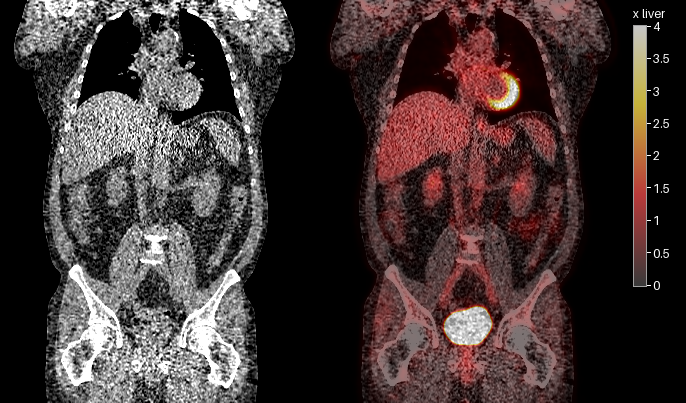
18F-FDG PET/CT, coronal view; left: CT; right: fused PET/CT.
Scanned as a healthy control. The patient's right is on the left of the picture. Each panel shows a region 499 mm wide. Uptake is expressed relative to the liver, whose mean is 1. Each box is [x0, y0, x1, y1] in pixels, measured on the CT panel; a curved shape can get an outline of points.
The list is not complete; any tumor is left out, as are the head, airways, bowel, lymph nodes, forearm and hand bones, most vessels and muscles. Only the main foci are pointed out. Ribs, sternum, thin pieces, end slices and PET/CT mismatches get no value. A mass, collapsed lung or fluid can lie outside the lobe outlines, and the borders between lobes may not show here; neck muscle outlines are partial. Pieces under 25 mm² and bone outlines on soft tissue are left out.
The plane lies in the middle of the trunk.
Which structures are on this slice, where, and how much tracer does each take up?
The left adrenal gland is at [178, 151, 184, 168]. Urinary bladder [132, 322, 170, 338]: peak above 4 times the liver's mean, the top of the scale. Left kidney at [192, 171, 219, 217]. Right kidney [106, 169, 126, 207]: mean uptake 1.1 times the liver's. Liver [61, 94, 154, 185]: here 1.0 times the whole liver's mean. Left lower lobe [173, 95, 240, 125]: mean uptake 0.2 times the liver's. The right lower lobe is at [78, 81, 138, 106], mean uptake 0.3 times the liver's. Right middle lobe [82, 67, 138, 85]: mean uptake 0.2 times the liver's. Left upper lobe [180, 12, 233, 97]: mean uptake 0.2 times the liver's. The right upper lobe is at [87, 13, 139, 71], mean uptake 0.2 times the liver's. Spleen [201, 119, 239, 166]: mean uptake 0.7 times the liver's. Stomach [173, 129, 198, 147]: mean uptake 0.9 times the liver's. Myocardium [176, 73, 201, 109]: above 4 times the liver's mean, the top of the scale. Left atrium [148, 69, 180, 102]: mean uptake 1.1 times the liver's. Right atrium at [143, 84, 154, 99]. The left ventricle is at [177, 79, 192, 102], mean uptake 0.9 times the liver's. Aorta, [154, 152, 168, 209] and [155, 35, 177, 52], mean uptake 0.8 times the liver's. The left iliac vein is at outline 157,264 166,264 168,267 180,296 180,304 177,304 173,298 169,281 155,269, mean uptake 0.9 times the liver's. The right iliac vein is at outline 140,264 146,265 145,273 135,287 130,304 128,307 124,307 124,299, mean uptake 0.8 times the liver's. Inferior vena cava, [133, 139, 147, 225] and [140, 100, 157, 129], mean uptake 0.8 times the liver's. Pulmonary artery, [148, 50, 177, 65], mean uptake 1.0 times the liver's. Left gluteus medius [228, 284, 243, 336]: mean uptake 0.4 times the liver's. Right gluteus medius [56, 281, 75, 343]: mean uptake 0.6 times the liver's. The left gluteus minimus is at [217, 292, 230, 338], mean uptake 0.3 times the liver's. Right gluteus minimus [71, 284, 86, 338]: mean uptake 0.3 times the liver's. The left iliopsoas is at outline 174,224 180,227 185,234 191,251 195,289 203,290 219,274 225,273 219,288 207,301 193,311 186,310 171,269 169,237, mean uptake 0.2 times the liver's. Right iliopsoas, [84, 229, 139, 310], mean uptake 0.2 times the liver's. Left ilium and acetabulum, outline 230,270 235,271 239,279 231,283 220,297 213,314 213,321 215,322 213,329 197,327 193,332 186,333 183,348 179,345 179,341 185,319 210,299 220,288, mean uptake 0.5 times the liver's. Left inferior pubic (ischiopubic) ramus: [159, 361, 169, 373]. Right ilium and acetabulum outline 75,264 80,268 88,288 115,315 119,324 119,332 121,333 121,346 117,346 117,337 114,333 109,332 105,327 90,327 87,323 90,314 89,305 81,287 69,275 69,271: mean uptake 0.5 times the liver's. The right inferior pubic (ischiopubic) ramus is at [132, 361, 141, 371]. Left femur [189, 327, 238, 387]: mean uptake 0.2 times the liver's. Right femur, [61, 324, 113, 386], mean uptake 0.2 times the liver's. Left humerus at [243, 0, 258, 11]. The right humerus is at [45, 0, 71, 14], mean uptake 0.5 times the liver's. Left scapula [217, 0, 250, 20]: mean uptake 0.5 times the liver's. Right scapula: [64, 0, 76, 17]. Vertebrae (parts of two levels) at outline 145,234 147,236 148,234 158,237 166,236 164,238 157,239 155,242 158,245 158,250 161,251 161,253 153,253 152,251 147,251 151,250 154,242 152,239 147,238 and [143, 259, 155, 263]. Right ribs: [109, 13, 121, 18] and [96, 25, 102, 31] and [85, 45, 91, 52] and [82, 60, 86, 66] and [78, 75, 82, 83] and [74, 91, 79, 97] and [71, 104, 75, 112] and [65, 123, 69, 129] and [60, 147, 62, 153] and [56, 176, 58, 181]. Left ribs: [187, 9, 197, 15] and [207, 22, 213, 27] and [220, 40, 225, 44] and [226, 54, 230, 62] and [230, 72, 234, 80] and [234, 89, 238, 96] and [239, 107, 243, 116] and [244, 126, 248, 132] and [249, 147, 251, 153] and [251, 180, 254, 185].
On PET there is increased uptake at [128, 306, 175, 345], in or next to the urinary bladder (peak above 4 times the liver's mean, the top of the scale). The bladder's area of uptake on PET is larger than its outline on the CT.